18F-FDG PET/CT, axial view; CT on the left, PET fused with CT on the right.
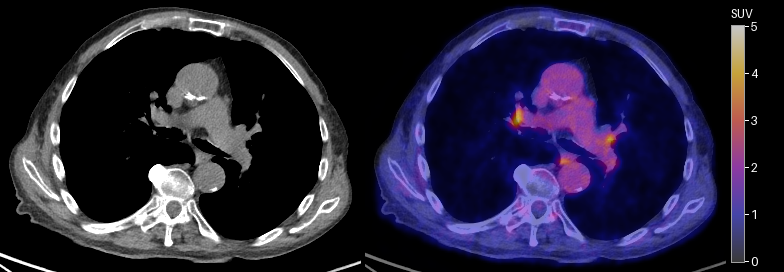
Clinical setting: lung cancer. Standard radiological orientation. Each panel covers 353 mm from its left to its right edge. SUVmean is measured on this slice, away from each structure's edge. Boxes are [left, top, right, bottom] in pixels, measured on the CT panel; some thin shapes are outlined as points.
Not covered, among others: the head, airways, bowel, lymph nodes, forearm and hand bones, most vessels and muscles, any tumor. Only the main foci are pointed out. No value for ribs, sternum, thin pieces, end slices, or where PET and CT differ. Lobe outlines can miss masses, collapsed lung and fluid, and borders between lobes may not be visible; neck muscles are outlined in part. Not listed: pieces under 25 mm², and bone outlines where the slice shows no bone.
Thoracic level.
On this slice:
- Lower lobe of the left lung: [200, 157, 302, 239]; mean SUV 0.5
- Lower lobe of the right lung: [63, 137, 193, 221]; mean SUV 0.5
- Upper lobe of the left lung: [218, 39, 321, 196]; mean SUV 0.5
- Upper lobe of the right lung: [60, 29, 219, 158]; mean SUV 0.4
- Aorta: [177, 63, 217, 96] and [194, 162, 225, 191]; mean SUV 2.0
- Pulmonary artery: outline 214,99 225,105 230,130 249,155 247,165 219,145 204,125 183,121 190,112 and [160, 116, 171, 122]; mean SUV 2.1
- Left paraspinal muscles: [174, 227, 206, 247]; mean SUV 0.9
- Right paraspinal muscles: [125, 226, 163, 243]; mean SUV 1.1
- Left scapula: outline 335,198 338,199 338,202 330,211 319,213 311,222 296,231 289,231 308,222 323,202
- Right scapula: outline 24,158 33,164 43,182 58,198 50,196 29,175 23,164
- Sternum: [190, 19, 224, 34]
- Vertebrae (parts of two levels): [152, 169, 193, 196] and [140, 197, 169, 230] and [176, 209, 188, 221] and [165, 226, 171, 245]; mean SUV 1.4
- Right ribs: [104, 25, 141, 50] and [62, 79, 74, 103] and [51, 125, 59, 145] and [54, 157, 64, 180] and [62, 192, 77, 214] and outline 155,195 156,205 138,223 132,221 126,228 101,233 85,228 88,225 115,223 133,216
- Left ribs: [281, 59, 303, 85] and [320, 121, 327, 141] and [318, 160, 326, 180] and [298, 196, 312, 215] and outline 193,202 218,240 201,233 199,230 198,222 190,212 190,206 and [251, 230, 280, 245]